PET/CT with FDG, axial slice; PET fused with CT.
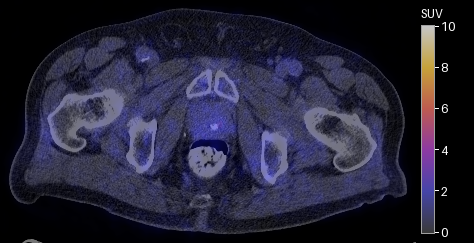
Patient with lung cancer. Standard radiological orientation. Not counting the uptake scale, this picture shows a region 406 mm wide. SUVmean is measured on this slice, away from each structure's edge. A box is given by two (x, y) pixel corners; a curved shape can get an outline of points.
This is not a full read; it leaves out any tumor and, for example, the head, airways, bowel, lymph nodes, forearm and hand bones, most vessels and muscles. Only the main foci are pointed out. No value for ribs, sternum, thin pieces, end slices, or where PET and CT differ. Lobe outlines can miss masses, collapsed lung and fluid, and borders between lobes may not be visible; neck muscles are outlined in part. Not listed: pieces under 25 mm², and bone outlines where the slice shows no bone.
Pelvis.
Anatomy and uptake:
- Left femoral artery: (288, 61)-(301, 75)
- Right femoral artery: (136, 47)-(149, 60)
- Left femoral vein: (279, 64)-(286, 72)
- Right femoral vein: (150, 52)-(156, 61)
- Left gluteus maximus: (227, 172)-(381, 217); mean SUV 0.7
- Right gluteus maximus: (39, 150)-(178, 212); mean SUV 0.5
- Left iliopsoas muscle: (302, 76)-(335, 103); mean SUV 0.7
- Right iliopsoas muscle: (100, 59)-(133, 83); mean SUV 0.8
- Left ischium: (261, 130)-(287, 183); mean SUV 1.1
- Left pubis: (214, 70)-(238, 101); mean SUV 1.2
- Right ischium: (127, 119)-(156, 172); mean SUV 0.9
- Right pelvic bone: (187, 69)-(212, 98); mean SUV 1.3
- Coccyx or lowest sacrum: (197, 195)-(210, 206)
- Left femur: (301, 106)-(376, 171); mean SUV 0.3
- Right femur: (47, 87)-(125, 151); mean SUV 0.5